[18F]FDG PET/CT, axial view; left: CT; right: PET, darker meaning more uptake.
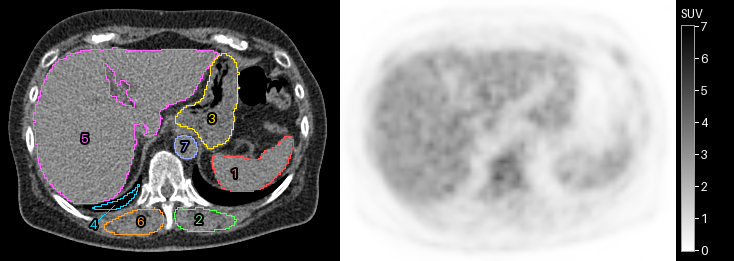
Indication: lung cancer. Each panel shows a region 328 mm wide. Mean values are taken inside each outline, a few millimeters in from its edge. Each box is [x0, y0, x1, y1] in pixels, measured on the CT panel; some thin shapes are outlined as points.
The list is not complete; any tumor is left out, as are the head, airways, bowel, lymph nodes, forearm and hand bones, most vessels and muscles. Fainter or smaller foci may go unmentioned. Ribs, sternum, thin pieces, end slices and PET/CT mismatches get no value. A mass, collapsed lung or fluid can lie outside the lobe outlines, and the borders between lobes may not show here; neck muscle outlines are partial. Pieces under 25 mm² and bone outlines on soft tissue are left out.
Lower chest and upper abdomen.
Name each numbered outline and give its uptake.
1: spleen, SUVmean 1.9, below the liver
2: left deep back muscles, SUVmean 0.9
3: stomach, SUVmean 2.1, below the liver
4: right lower lobe
5: liver, SUVmean 2.5
6: right deep back muscles, SUVmean 0.8
7: aorta, SUVmean 1.8, below the liver
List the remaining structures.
Left lower lobe: outline 194,170 209,187 220,192 251,193 277,186 254,200 220,205 207,200 198,191
Inferior vena cava: [135, 124, 145, 134]
Portal and splenic vein: [117, 85, 125, 101]
Vertebrae (parts of two levels): [144, 152, 193, 206] and [163, 206, 171, 228]; SUVmean 3.3
Right ribs: [43, 50, 57, 64] and [30, 85, 37, 100] and [26, 125, 32, 151] and [139, 185, 149, 202] and [53, 193, 91, 218]
Left ribs: [275, 52, 290, 66] and [295, 84, 303, 97] and [301, 116, 308, 134] and [267, 175, 293, 201] and [185, 180, 211, 205]